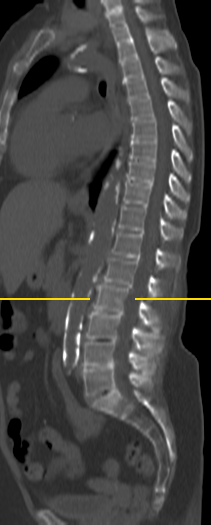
The yellow line on this side view shows where the following axial slice lies.
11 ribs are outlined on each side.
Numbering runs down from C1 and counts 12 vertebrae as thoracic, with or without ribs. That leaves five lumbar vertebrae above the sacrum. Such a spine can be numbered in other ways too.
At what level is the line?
Level: L2.
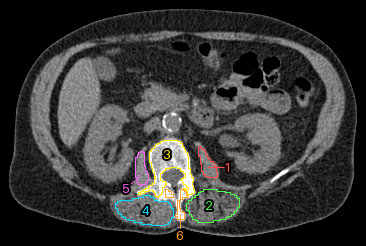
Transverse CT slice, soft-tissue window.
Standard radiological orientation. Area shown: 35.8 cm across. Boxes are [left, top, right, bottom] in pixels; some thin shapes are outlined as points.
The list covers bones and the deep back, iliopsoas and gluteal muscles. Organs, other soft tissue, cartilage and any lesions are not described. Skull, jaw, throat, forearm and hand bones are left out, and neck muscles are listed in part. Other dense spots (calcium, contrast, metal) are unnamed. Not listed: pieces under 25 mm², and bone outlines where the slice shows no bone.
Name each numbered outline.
1: left psoas
2: left deep back muscles
3: L2 vertebra
4: right deep back muscles
5: right psoas
6: L1 vertebra